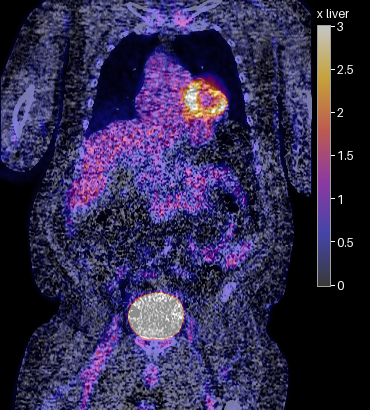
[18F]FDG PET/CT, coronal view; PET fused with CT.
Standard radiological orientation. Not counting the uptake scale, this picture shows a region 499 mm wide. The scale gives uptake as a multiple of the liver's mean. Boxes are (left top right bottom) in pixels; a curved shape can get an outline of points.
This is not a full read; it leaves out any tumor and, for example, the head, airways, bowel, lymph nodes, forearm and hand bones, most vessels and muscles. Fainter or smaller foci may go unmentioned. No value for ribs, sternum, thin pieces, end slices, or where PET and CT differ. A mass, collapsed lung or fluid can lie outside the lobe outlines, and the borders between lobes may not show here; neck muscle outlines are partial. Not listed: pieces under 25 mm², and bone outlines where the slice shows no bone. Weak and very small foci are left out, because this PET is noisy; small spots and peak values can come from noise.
The plane lies in the middle of the trunk.
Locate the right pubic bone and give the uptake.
At (135 337 152 355); mean uptake 1.0 times the liver's.
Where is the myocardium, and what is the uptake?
Outline 198,85 214,86 227,98 228,109 222,118 212,122 190,122 181,118 175,112 172,107 174,105 199,119 210,119 221,112 221,97 213,91 200,91 192,99 184,99 182,92 190,86; mean uptake 2.2 times the liver's.
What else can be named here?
Urinary bladder: (138 329 162 334)
Liver: (69 122 193 223); mean uptake on this slice 0.9 times the whole liver's mean
Right clavicle: (127 1 157 24); mean uptake 0.5 times the liver's
Right atrium: (134 83 166 122); mean uptake 1.0 times the liver's
Stomach: (190 132 212 148); mean uptake 0.9 times the liver's
Left external iliac or femoral vein: (185 324 192 336)
Right middle lobe: (86 86 140 138); mean uptake 0.3 times the liver's
Left ventricle: (174 92 221 118); mean uptake 2.0 times the liver's
Left pubic bone: (153 337 176 356); mean uptake 0.9 times the liver's
Left upper lobe: (173 32 246 126); mean uptake 0.3 times the liver's
Left gluteus medius: (241 310 249 320)
Right external iliac or femoral artery: (110 316 118 330)
Gallbladder: (114 177 137 201); mean uptake 0.3 times the liver's
Pancreas: (149 183 167 207) and (179 160 195 176); mean uptake 0.8 times the liver's
Aorta: (144 57 171 97) and (164 246 167 251); mean uptake 0.9 times the liver's
Sternum: (151 15 165 30) and (171 16 178 25)
Portal and splenic vein: (136 168 160 183) and (128 167 134 170) and (179 174 181 179); mean uptake 0.9 times the liver's
Main pulmonary artery: (168 64 192 88); mean uptake 1.0 times the liver's
Right femoral vein: (108 327 121 347)
Left ilium: (222 281 235 302); mean uptake 0.7 times the liver's
Left femur: (224 400 240 409); mean uptake 0.3 times the liver's
Right iliopsoas: (88 297 106 349); mean uptake 0.2 times the liver's
Right ribs: (134 26 138 33) and (121 32 126 37) and (107 45 113 50) and (96 61 101 66) and (91 79 96 85) and (88 100 92 107) and (83 120 87 128) and (79 146 82 154)
Right common iliac artery: (144 255 159 267)
Left humerus: (307 94 310 116)
Right humerus: (12 83 33 138); mean uptake 0.4 times the liver's
Left external iliac or femoral artery: (188 316 194 326)
Left iliopsoas: (197 284 224 369); mean uptake 0.2 times the liver's
Right ventricle: (163 105 185 123); mean uptake 1.1 times the liver's
Right upper lobe: (96 37 156 96); mean uptake 0.2 times the liver's
Left gluteus minimus: (228 293 234 301)
Left clavicle: (177 0 220 24); mean uptake 0.7 times the liver's
Left ribs: (196 22 205 28) and (215 26 220 30) and (228 40 233 44) and (235 56 240 62) and (239 73 243 81) and (244 94 248 101) and (247 116 251 125) and (253 142 257 150) and (257 165 260 172)
On PET there is increased uptake at (128 293 183 339), in or next to the urinary bladder (peak above 3 times the liver's mean, the top of the scale). The bladder's area of uptake on PET is larger than its outline on the CT.